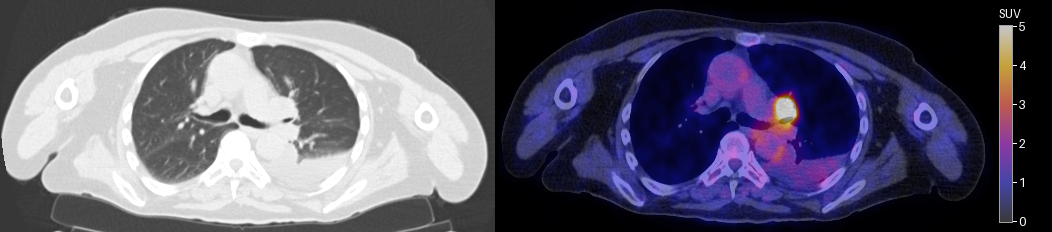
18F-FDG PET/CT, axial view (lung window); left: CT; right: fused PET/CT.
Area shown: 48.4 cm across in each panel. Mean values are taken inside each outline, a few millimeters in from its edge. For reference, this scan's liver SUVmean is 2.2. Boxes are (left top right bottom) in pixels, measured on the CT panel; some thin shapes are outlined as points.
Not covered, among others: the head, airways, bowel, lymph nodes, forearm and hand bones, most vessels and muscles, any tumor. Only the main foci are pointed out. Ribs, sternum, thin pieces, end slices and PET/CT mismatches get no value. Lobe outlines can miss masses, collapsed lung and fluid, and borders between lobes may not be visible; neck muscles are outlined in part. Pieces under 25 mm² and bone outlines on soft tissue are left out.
Thoracic level.
Outlined structures:
- Lower lobe of the right lung: (141 123 237 183); mean SUV 0.6, well below the liver
- Upper lobe of the left lung: (251 44 359 159); mean SUV 0.5, well below the liver
- Upper lobe of the right lung: (132 38 234 159); mean SUV 0.5, well below the liver
- Aorta: (211 52 247 91) and (255 132 283 159); mean SUV 1.7, below the liver
- Pulmonary artery: (244 77 280 122); mean SUV 1.5, below the liver
- Left paraspinal muscles: (238 181 274 200); mean SUV 1.2
- Right paraspinal muscles: (195 180 230 199); mean SUV 1.1
- Left humerus: (415 103 437 129); mean SUV 0.9
- Right humerus: (55 79 77 108); mean SUV 0.8
- Left scapula: outline 361,180 364,180 365,183 356,194 332,209 324,210
- Right scapula: outline 115,174 131,187 142,202 140,205 133,203 121,191 115,181
- Sternum: (238 33 262 45)
- Vertebrae (parts of two levels): (226 132 248 150) and outline 224,138 227,138 228,149 242,152 247,148 248,163 262,178 262,187 240,174 244,161 236,156 228,160 233,173 223,174 210,185 204,182 224,162 226,151 221,143 and (231 180 237 196)
- Right ribs: (138 54 160 82) and (123 104 131 122) and (123 129 130 143) and (199 151 222 181) and (127 152 137 170) and (143 178 176 194)
- Left ribs: (337 64 353 83) and (358 94 367 110) and (361 118 368 134) and (352 143 362 162) and (250 153 269 182) and (309 169 345 194)
A focus of increased uptake lies in the chest, left of the midline, next to the upper lobe of the left lung and the pulmonary artery, at (276 95 299 126); peak above the display maximum of SUV 5.